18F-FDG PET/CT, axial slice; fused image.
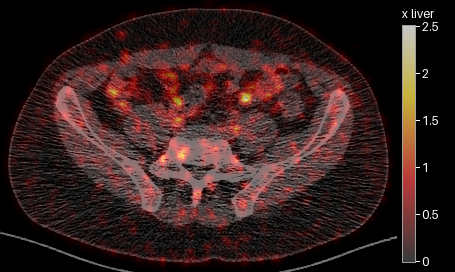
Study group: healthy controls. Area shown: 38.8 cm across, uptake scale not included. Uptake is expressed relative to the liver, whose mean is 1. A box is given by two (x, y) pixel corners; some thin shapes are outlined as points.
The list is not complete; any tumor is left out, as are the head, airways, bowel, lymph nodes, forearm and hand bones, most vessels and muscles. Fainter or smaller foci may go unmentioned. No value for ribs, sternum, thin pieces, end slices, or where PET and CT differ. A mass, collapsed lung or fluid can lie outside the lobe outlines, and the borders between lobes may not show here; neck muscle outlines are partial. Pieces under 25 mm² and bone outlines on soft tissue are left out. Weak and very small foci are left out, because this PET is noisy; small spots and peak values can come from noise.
Pelvis.
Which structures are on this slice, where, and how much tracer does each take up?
On this slice:
Left iliac artery: (230, 111)-(240, 121)
Right iliac artery: (168, 105)-(178, 115)
Left iliac vein: (216, 122)-(235, 138)
Right iliac vein: (168, 116)-(181, 130)
Left deep back muscles: (201, 190)-(230, 225); mean uptake 0.2 times the liver's
Right deep back muscles: (161, 185)-(190, 222); mean uptake 0.2 times the liver's
Left gluteus medius: outline (345, 120) (349, 120) (350, 133) (340, 161) (323, 178) (294, 198) (275, 207) (264, 207) (261, 196) (268, 186) (318, 153); mean uptake 0.2 times the liver's
Right gluteus medius: outline (57, 119) (64, 120) (82, 139) (115, 163) (135, 186) (137, 196) (122, 198) (88, 176) (65, 148) (57, 132); mean uptake 0.3 times the liver's
Left psoas: (234, 113)-(275, 150); mean uptake 0.3 times the liver's
Left iliacus: outline (322, 102) (324, 112) (317, 132) (304, 147) (273, 161) (262, 161) (268, 149) (287, 134) (303, 128); mean uptake 0.2 times the liver's
Right iliopsoas: (84, 103)-(169, 156); mean uptake 0.3 times the liver's
Left ilium: outline (335, 89) (346, 94) (349, 107) (334, 135) (317, 150) (274, 176) (253, 202) (252, 213) (241, 218) (236, 216) (231, 199) (244, 189) (262, 166) (294, 156) (311, 141) (318, 132) (330, 93); mean uptake 0.4 times the liver's
Right ilium: outline (65, 85) (73, 88) (93, 132) (117, 153) (135, 160) (160, 190) (160, 204) (155, 212) (142, 207) (141, 194) (122, 166) (77, 132) (59, 112) (57, 93); mean uptake 0.4 times the liver's
Sacrum: (148, 137)-(257, 189); mean uptake 0.3 times the liver's